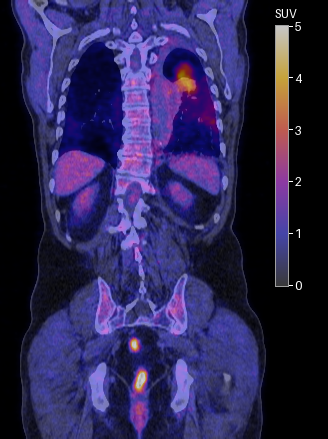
PET/CT with FDG, coronal slice; PET fused with CT.
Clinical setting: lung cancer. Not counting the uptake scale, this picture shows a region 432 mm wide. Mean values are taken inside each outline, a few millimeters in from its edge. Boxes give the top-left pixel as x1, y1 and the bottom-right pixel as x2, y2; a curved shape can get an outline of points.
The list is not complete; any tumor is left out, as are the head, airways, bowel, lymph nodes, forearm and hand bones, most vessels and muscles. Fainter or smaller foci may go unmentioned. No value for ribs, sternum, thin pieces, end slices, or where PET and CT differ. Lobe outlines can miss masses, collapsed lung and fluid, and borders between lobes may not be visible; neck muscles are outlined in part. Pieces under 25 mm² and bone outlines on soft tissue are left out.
The plane lies in the back part of the trunk.
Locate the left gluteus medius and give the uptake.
At x1=186 y1=276 x2=212 y2=329; SUVmean 0.7.
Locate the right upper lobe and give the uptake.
At x1=72 y1=43 x2=114 y2=80; SUVmean 0.5.
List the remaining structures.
Right ribs: outline 98,30 108,31 101,37 92,38 79,50 79,45 81,44 82,39 94,34 and x1=105 y1=41 x2=114 y2=48 and x1=114 y1=54 x2=122 y2=63 and x1=68 y1=60 x2=78 y2=70 and x1=120 y1=68 x2=124 y2=80 and x1=62 y1=79 x2=69 y2=91 and x1=59 y1=96 x2=64 y2=108 and x1=57 y1=113 x2=64 y2=123 and x1=56 y1=128 x2=62 y2=140 and x1=53 y1=150 x2=57 y2=164 and x1=49 y1=178 x2=53 y2=190 and x1=55 y1=210 x2=59 y2=220 and x1=67 y1=235 x2=70 y2=239
Left scapula: outline 212,8 214,8 215,9 215,16 213,17 213,22 212,23 213,24 213,29 215,30 216,37 218,39 218,44 220,47 220,50 221,51 221,70 223,71 224,73 224,76 226,79 226,83 229,88 229,93 230,94 230,97 229,98 227,98 225,97 225,94 224,93 224,90 225,89 225,77 223,76 221,72 221,69 220,68 220,62 221,61 221,54 219,50 219,47 217,44 217,41 216,40 216,38 213,33 213,30 211,29 208,23 205,22 204,20 202,20 201,18 199,18 199,17 197,16 197,13 205,13 206,11 209,11 210,9; SUVmean 1.0
Liver: x1=55 y1=152 x2=103 y2=194; SUVmean 1.9
Right ilium: x1=95 y1=276 x2=114 y2=333; SUVmean 1.6
Left kidney: x1=169 y1=182 x2=191 y2=203; SUVmean 1.7
Left deep back muscles: x1=142 y1=212 x2=185 y2=301 and x1=137 y1=0 x2=158 y2=37; SUVmean 0.7
Aorta: x1=152 y1=79 x2=172 y2=145; SUVmean 1.3
Right gluteus medius: x1=71 y1=280 x2=97 y2=331; SUVmean 0.7
Spleen: x1=170 y1=158 x2=219 y2=194; SUVmean 1.6
Right lower lobe: x1=59 y1=66 x2=121 y2=166; SUVmean 0.7
Left lower lobe: outline 173,51 187,51 193,54 193,57 197,60 199,78 201,79 202,77 204,79 206,86 205,95 207,98 204,102 209,107 209,110 212,111 212,117 208,113 206,115 208,113 207,107 203,106 201,102 199,103 199,108 202,111 204,109 204,112 199,113 194,120 196,125 191,133 192,135 194,134 191,137 191,142 188,143 187,155 184,155 183,143 179,134 172,142 173,118 180,111 180,123 182,124 184,121 182,117 183,111 180,108 184,102 182,100 183,94 186,99 201,101 202,103 205,98 197,98 194,95 198,89 196,83 200,79 192,76 191,68 187,63 179,64 175,71 174,80 170,80 165,76 163,72 164,62 and x1=213 y1=124 x2=218 y2=151 and x1=203 y1=143 x2=207 y2=153 and x1=204 y1=120 x2=207 y2=127 and x1=175 y1=86 x2=177 y2=93 and x1=208 y1=99 x2=210 y2=104; SUVmean 0.9
Left gluteus maximus: x1=201 y1=308 x2=256 y2=438; SUVmean 0.8
Right deep back muscles: x1=93 y1=244 x2=136 y2=299 and x1=109 y1=0 x2=129 y2=38; SUVmean 0.7
Right kidney: x1=73 y1=184 x2=96 y2=213; SUVmean 1.9
Right clavicle: x1=56 y1=0 x2=65 y2=3
Right psoas: x1=107 y1=210 x2=113 y2=220
Sacrum: x1=108 y1=298 x2=172 y2=331; SUVmean 1.1
Left upper lobe: x1=198 y1=64 x2=204 y2=78
Right scapula: outline 29,0 46,0 44,14 48,20 61,30 70,28 68,33 64,33 55,41 52,53 52,67 47,86 48,98 52,103 52,108 49,112 47,108 47,81 51,65 53,38 45,27 42,15 29,5; SUVmean 0.6
Left femur: x1=224 y1=373 x2=229 y2=391
Right gluteus maximus: x1=30 y1=308 x2=78 y2=438; SUVmean 0.7
Right ischium: x1=89 y1=362 x2=107 y2=410; SUVmean 1.0
Vertebrae (parts of 18 levels): x1=128 y1=0 x2=132 y2=1 and x1=130 y1=8 x2=135 y2=14 and x1=131 y1=19 x2=136 y2=29 and x1=112 y1=28 x2=118 y2=35 and x1=128 y1=32 x2=141 y2=42 and x1=114 y1=36 x2=155 y2=55 and x1=140 y1=53 x2=146 y2=70 and x1=125 y1=54 x2=129 y2=70 and x1=123 y1=73 x2=147 y2=89 and x1=123 y1=90 x2=147 y2=106 and x1=123 y1=107 x2=149 y2=121 and x1=122 y1=122 x2=150 y2=138 and x1=117 y1=137 x2=151 y2=157 and x1=117 y1=154 x2=151 y2=175 and x1=115 y1=174 x2=147 y2=192 and outline 117,199 121,199 122,205 125,208 125,211 127,212 127,217 129,218 129,226 127,228 125,228 126,214 124,211 118,211 119,203 and x1=133 y1=199 x2=148 y2=228 and x1=107 y1=218 x2=124 y2=232 and x1=142 y1=218 x2=146 y2=226 and x1=125 y1=227 x2=138 y2=245 and x1=121 y1=240 x2=125 y2=249 and x1=135 y1=248 x2=141 y2=262 and x1=139 y1=266 x2=144 y2=279 and x1=139 y1=281 x2=144 y2=294; SUVmean 1.6
Left ilium: x1=167 y1=274 x2=186 y2=333; SUVmean 1.6
Left ribs: outline 166,24 174,24 175,26 180,26 185,30 188,37 186,35 183,35 182,33 179,33 178,31 175,31 174,29 167,29 166,27 164,27 and x1=156 y1=38 x2=167 y2=44 and x1=195 y1=49 x2=205 y2=61 and x1=148 y1=53 x2=155 y2=63 and x1=205 y1=68 x2=212 y2=80 and x1=146 y1=68 x2=150 y2=80 and x1=210 y1=84 x2=217 y2=97 and x1=213 y1=101 x2=220 y2=113 and x1=216 y1=120 x2=221 y2=132 and x1=220 y1=143 x2=223 y2=157 and x1=222 y1=176 x2=226 y2=187 and x1=148 y1=186 x2=154 y2=192 and x1=213 y1=212 x2=218 y2=220 and x1=194 y1=225 x2=202 y2=228
Left ischium: x1=171 y1=360 x2=191 y2=412; SUVmean 1.1
A focus of increased uptake lies in the left lung field, in or next to the left lower lobe, at x1=177 y1=66 x2=194 y2=93; peak SUV 4.1 in this picture.
Further areas of uptake in the abdomen or pelvis: x1=136 y1=371 x2=144 y2=387 and x1=131 y1=340 x2=136 y2=348; highest among them: peak above SUV 5, the top of the scale.